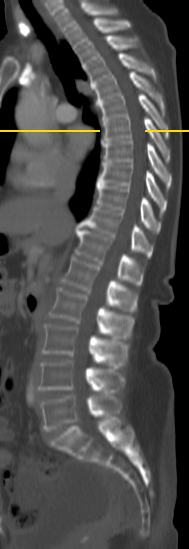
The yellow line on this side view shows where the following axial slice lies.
Level: T7.
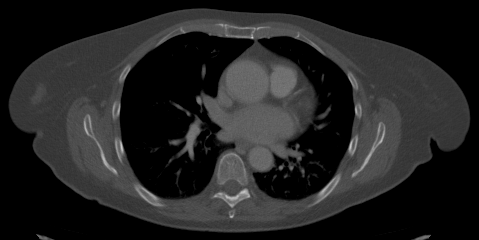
CT, axial slice, bone window.
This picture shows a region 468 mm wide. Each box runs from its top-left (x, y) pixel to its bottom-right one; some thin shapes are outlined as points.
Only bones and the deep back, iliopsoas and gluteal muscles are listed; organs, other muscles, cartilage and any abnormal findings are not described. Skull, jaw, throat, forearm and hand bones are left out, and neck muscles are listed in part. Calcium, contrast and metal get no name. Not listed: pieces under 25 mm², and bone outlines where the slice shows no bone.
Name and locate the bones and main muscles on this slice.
The part of T6 is at (229, 209) to (234, 217). The T7 vertebra is at (218, 152) to (246, 184) and (212, 191) to (249, 207). The left 3rd rib is at (295, 32) to (325, 54). The left 4th rib is at (347, 72) to (357, 90). The left 5th rib is at (355, 105) to (360, 117). Left 6th rib at (349, 135) to (357, 156). The left 7th rib is at (307, 175) to (338, 207). Right 3rd rib at (156, 28) to (185, 45). Right 4th rib: (119, 65) to (129, 82). The right 5th rib is at (113, 101) to (120, 119). Right 6th rib at (115, 138) to (123, 162). The right 7th rib is at (135, 185) to (165, 205). Sternum: (223, 25) to (258, 38). Left scapula at outline (380, 123) (385, 127) (381, 143) (374, 150) (364, 167) (352, 176) (368, 154). Right scapula at outline (86, 115) (90, 117) (93, 133) (107, 162) (114, 168) (116, 174) (105, 166) (97, 144) (85, 132) (83, 121). Left deep back muscles at (238, 202) to (271, 217). Right deep back muscles: (195, 200) to (226, 216).